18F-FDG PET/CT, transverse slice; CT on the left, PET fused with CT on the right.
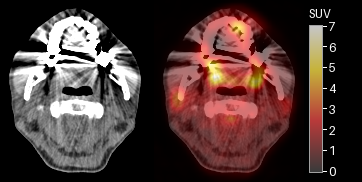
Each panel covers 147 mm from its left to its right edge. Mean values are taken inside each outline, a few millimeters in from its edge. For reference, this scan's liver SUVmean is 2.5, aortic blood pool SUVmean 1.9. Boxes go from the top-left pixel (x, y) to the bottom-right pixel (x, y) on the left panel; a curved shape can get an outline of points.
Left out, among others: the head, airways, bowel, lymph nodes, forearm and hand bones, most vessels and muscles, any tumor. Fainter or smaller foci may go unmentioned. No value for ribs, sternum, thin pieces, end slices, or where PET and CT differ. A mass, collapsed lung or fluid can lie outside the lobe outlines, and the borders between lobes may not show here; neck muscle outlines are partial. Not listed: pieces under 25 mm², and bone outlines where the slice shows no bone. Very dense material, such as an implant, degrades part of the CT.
Level of the upper cervical spine.
Cervical vertebrae (parts of two levels), (58, 100) to (97, 116) and (51, 101) to (57, 117) and (97, 103) to (102, 117), SUVmean 2.1.
A focus of increased uptake lies at the level of the upper neck, right of the midline, in front of the spine, at (52, 60) to (81, 85); peak SUV 6.8 in this picture. A focus of increased uptake lies at the level of the upper neck, left of the midline, in front of the spine, at (90, 64) to (109, 87); peak SUV 5.8 in this picture. A focus of increased uptake lies at the level of the upper neck, over 4 cm in front of the spine, near the midline, at (77, 21) to (90, 35); peak SUV 4.9 in this picture. A focus of increased uptake lies at the level of the upper neck, far right of the midline, at (21, 95) to (26, 101); peak SUV 3.7 in this picture.